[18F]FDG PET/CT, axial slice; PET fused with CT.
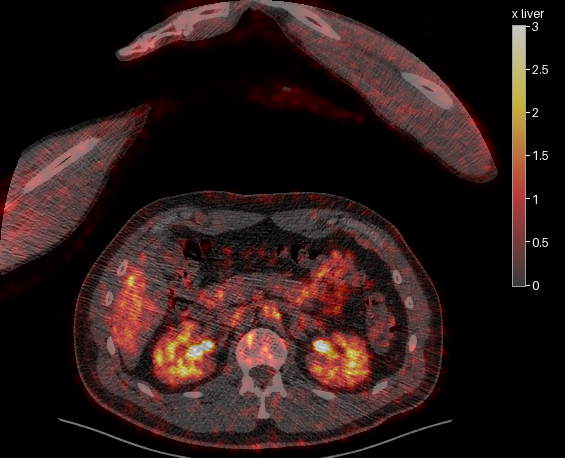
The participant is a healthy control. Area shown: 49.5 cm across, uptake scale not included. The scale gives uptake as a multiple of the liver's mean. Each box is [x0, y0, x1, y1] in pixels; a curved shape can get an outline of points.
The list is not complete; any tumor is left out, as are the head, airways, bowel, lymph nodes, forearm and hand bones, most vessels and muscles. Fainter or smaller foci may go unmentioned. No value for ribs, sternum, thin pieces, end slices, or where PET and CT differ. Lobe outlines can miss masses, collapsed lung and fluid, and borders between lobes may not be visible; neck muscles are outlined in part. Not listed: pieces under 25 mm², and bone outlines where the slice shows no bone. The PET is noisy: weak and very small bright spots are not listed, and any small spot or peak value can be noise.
The slice passes through the abdomen.
The gallbladder is at [155, 242, 182, 275], mean uptake 0.3 times the liver's. Left kidney [304, 334, 369, 385]: mean uptake 1.4 times the liver's. Right kidney, [153, 322, 215, 384], mean uptake 1.4 times the liver's. The liver is at [112, 230, 177, 370], mean uptake on this slice 0.8 times the whole liver's mean. Pancreas, [207, 271, 317, 312], mean uptake 0.5 times the liver's. The aorta is at [258, 303, 278, 324], mean uptake 1.0 times the liver's. Inferior vena cava [216, 308, 241, 322]: mean uptake 0.6 times the liver's. The left deep back muscles are at [272, 386, 356, 428], mean uptake 0.1 times the liver's. Right deep back muscles [172, 391, 256, 430]: mean uptake 0.1 times the liver's. The left psoas is at [289, 341, 294, 365]. The right psoas is at [226, 351, 236, 374]. The vertebrae (parts of two levels) are at [235, 328, 287, 396] and [268, 383, 277, 393] and [248, 385, 268, 417], mean uptake 0.7 times the liver's. The right ribs are at [117, 260, 126, 273] and [106, 291, 111, 303] and [107, 337, 113, 353] and [138, 383, 151, 394] and [183, 392, 200, 396]. Left ribs at [392, 269, 400, 282] and [406, 297, 411, 307] and [409, 335, 416, 350] and [374, 381, 387, 393] and [314, 391, 334, 397].
On PET there is increased uptake at [314, 340, 330, 353], [347, 350, 356, 358] and [347, 361, 355, 367], in or next to the left kidney (brightest of these: peak over 3 x liver, where the scale ends). On PET there is increased uptake at [168, 343, 175, 357], [179, 359, 194, 375] and [186, 340, 213, 359], in or next to the right kidney (brightest of these: peak over 3 x liver, where the scale ends).